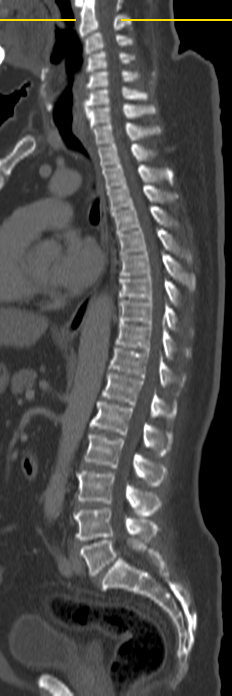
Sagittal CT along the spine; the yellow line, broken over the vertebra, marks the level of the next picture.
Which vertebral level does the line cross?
The line crosses the C2 vertebral body.
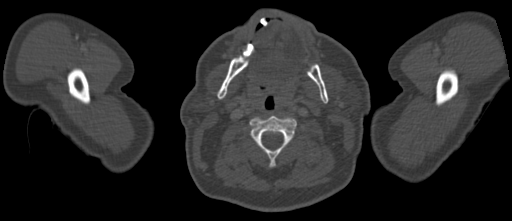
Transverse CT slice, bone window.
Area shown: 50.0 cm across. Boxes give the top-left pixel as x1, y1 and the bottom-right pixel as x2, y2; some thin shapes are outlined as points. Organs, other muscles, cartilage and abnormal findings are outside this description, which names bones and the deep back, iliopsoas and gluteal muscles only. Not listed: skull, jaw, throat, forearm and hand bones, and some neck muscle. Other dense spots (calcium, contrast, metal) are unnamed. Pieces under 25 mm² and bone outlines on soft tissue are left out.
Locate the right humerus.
At x1=67 y1=67 x2=90 y2=104.
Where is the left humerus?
At x1=436 y1=68 x2=458 y2=106.
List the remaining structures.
C2: outline 271,116 278,119 290,117 296,125 293,127 294,138 292,136 277,153 275,164 270,167 268,153 251,136 249,120 257,117 265,121